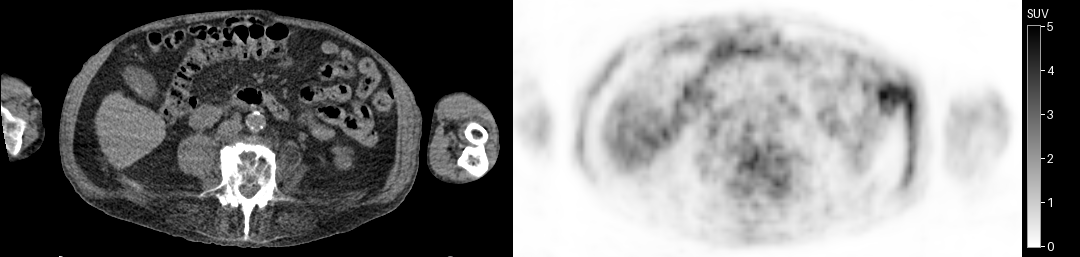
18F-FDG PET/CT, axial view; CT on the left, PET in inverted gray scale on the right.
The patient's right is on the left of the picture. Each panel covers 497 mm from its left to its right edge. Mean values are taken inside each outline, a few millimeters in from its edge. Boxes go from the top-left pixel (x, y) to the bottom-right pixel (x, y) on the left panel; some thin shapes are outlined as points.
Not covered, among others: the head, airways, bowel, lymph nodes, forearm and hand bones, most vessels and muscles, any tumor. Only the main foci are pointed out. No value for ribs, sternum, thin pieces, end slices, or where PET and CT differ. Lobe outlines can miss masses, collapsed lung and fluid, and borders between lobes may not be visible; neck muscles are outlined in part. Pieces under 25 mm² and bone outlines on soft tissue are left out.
Lower abdomen, at the iliac crests.
On this slice:
Gallbladder: (124, 69) to (156, 98); SUVmean 1.1
Left kidney: (332, 147) to (351, 168)
Liver: (95, 92) to (165, 166); SUVmean 2.1
Aorta: (246, 112) to (265, 129); SUVmean 1.6
Inferior vena cava: (218, 119) to (242, 135); SUVmean 1.8
Left deep back muscles: (254, 206) to (313, 242); SUVmean 0.7
Right deep back muscles: (169, 201) to (242, 240); SUVmean 0.7
Left psoas: (281, 144) to (303, 183); SUVmean 1.1
Right psoas: (178, 133) to (214, 178); SUVmean 1.3
Right humerus: (2, 108) to (24, 153); SUVmean 0.7
Vertebra: outline (238, 142) (262, 146) (273, 153) (274, 189) (285, 198) (269, 198) (265, 205) (255, 203) (251, 207) (247, 238) (244, 238) (246, 224) (240, 203) (223, 203) (214, 194) (200, 195) (223, 182) (221, 153) (224, 147) (234, 147); SUVmean 2.4
Further areas of uptake in the abdomen or pelvis: (367, 89) to (382, 99) and (389, 92) to (393, 97); brightest of these: peak SUV 4.7 in this picture.